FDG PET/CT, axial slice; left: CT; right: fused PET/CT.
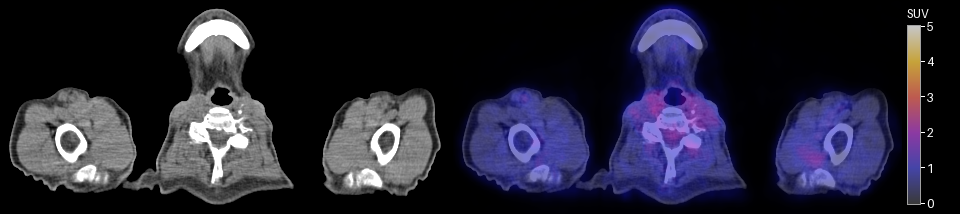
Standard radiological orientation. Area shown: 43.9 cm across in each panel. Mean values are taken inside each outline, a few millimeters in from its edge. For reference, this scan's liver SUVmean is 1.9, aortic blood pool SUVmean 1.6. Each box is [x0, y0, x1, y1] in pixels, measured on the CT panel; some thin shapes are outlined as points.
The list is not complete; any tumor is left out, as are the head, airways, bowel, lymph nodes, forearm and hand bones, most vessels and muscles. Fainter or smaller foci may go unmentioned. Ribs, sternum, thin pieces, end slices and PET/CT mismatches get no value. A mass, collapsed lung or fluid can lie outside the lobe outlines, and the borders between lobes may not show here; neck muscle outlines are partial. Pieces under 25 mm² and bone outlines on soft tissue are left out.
Level of the middle cervical spine.
Left deep back muscles (part) [224, 154, 251, 177]: SUVmean 1.0. The right deep back muscles (part) are at [184, 151, 206, 174], SUVmean 1.0. The left clavicle is at [347, 174, 352, 184]. The left humerus is at [371, 123, 399, 165], SUVmean 0.8. Right humerus, [55, 123, 86, 162], SUVmean 0.9. Left scapula, [356, 169, 381, 187], SUVmean 0.9. Right scapula at [75, 165, 99, 181]. The cervical vertebrae (parts of three levels) are at [210, 108, 226, 113] and [190, 114, 251, 142] and [227, 134, 246, 147] and [238, 137, 246, 142] and [212, 146, 228, 182], SUVmean 1.2.